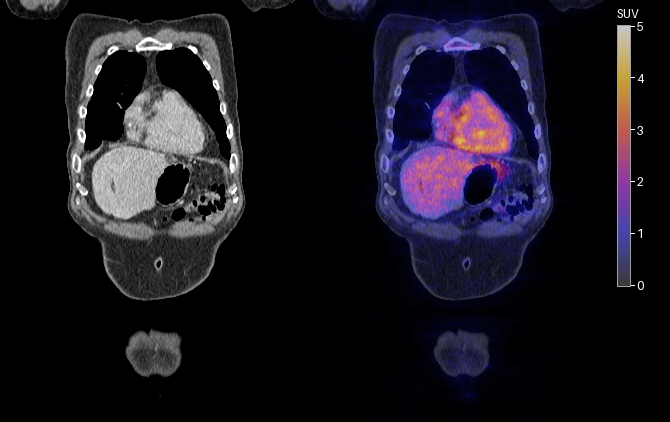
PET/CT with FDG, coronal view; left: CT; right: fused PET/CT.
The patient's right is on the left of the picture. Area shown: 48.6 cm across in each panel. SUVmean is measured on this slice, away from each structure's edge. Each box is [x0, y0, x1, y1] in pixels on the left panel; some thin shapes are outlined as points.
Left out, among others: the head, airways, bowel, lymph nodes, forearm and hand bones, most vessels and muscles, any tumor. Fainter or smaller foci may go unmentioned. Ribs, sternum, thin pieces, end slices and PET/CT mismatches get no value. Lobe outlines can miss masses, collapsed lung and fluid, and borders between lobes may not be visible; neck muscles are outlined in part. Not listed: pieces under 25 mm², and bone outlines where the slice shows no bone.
The plane lies in the front part of the trunk.
| Structure | Location | Uptake |
|---|---|---|
| liver | [92, 146, 175, 218] | mean SUV 2.1 |
| middle lobe of the right lung | [85, 101, 129, 149] | mean SUV 0.4 |
| upper lobe of the left lung | outline 176,49 186,49 197,56 197,59 210,77 211,87 216,92 216,98 218,99 218,112 225,126 225,138 229,144 228,158 222,155 217,142 217,135 202,114 177,89 163,83 157,72 157,54 163,51 175,51 | mean SUV 0.3 |
| upper lobe of the right lung | [89, 51, 145, 106] | mean SUV 0.3 |
| stomach with its contents | [154, 163, 190, 205] | mean SUV 0.4 |
| heart muscle | [184, 122, 203, 140] | - |
| right atrium | [125, 101, 140, 123] | mean SUV 2.1 |
| right ventricle | [141, 92, 201, 153] | mean SUV 2.7 |
| sternum | [136, 38, 164, 52] | - |
| right ribs | [107, 47, 117, 53] and [95, 66, 101, 74] and [87, 86, 92, 95] and [79, 107, 86, 117] and [78, 129, 85, 142] and [73, 156, 79, 172] | - |
| left ribs | [188, 47, 196, 53] and [202, 60, 209, 70] and [212, 81, 218, 89] and [219, 103, 225, 113] and [226, 124, 230, 138] and [230, 154, 236, 170] | - |